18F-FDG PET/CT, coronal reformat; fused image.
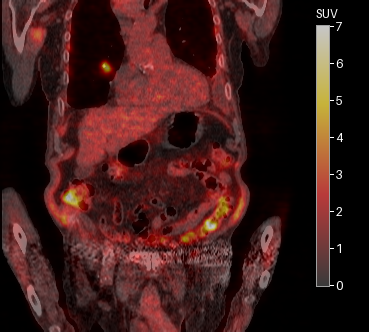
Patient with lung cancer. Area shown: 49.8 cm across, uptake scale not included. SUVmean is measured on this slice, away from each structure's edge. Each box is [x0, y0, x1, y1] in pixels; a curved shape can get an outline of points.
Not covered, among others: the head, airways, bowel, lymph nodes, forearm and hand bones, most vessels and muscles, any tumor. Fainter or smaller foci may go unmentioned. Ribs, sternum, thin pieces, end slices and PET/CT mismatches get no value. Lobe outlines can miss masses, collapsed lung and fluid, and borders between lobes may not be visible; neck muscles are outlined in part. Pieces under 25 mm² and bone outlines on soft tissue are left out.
The plane lies in the front part of the trunk.
[{"structure": "gallbladder", "location": "[75, 165, 93, 177]", "uptake": "mean SUV 0.9, below the liver"}, {"structure": "liver", "location": "[76, 107, 166, 166]", "uptake": "mean SUV 2.1"}, {"structure": "middle lobe of the right lung", "location": "[68, 60, 119, 108]", "uptake": "mean SUV 0.4, well below the liver"}, {"structure": "upper lobe of the left lung", "location": "[165, 0, 215, 76]", "uptake": "mean SUV 0.5, well below the liver"}, {"structure": "upper lobe of the right lung", "location": "[70, 0, 122, 61]", "uptake": "mean SUV 0.4, well below the liver"}, {"structure": "stomach with its contents", "location": "[159, 113, 203, 149] and [115, 139, 149, 164]", "uptake": "mean SUV 0.3, well below the liver"}, {"structure": "right lobe of the thyroid", "location": "[134, 0, 142, 8] and [123, 0, 126, 3]"}, {"structure": "heart muscle", "location": "outline 173,64 192,66 198,69 205,77 209,92 209,97 205,104 187,106 176,100 169,93 164,85 162,73", "uptake": "mean SUV 1.6, below the liver"}, {"structure": "right atrium", "location": "[113, 62, 145, 98]", "uptake": "mean SUV 1.2, below the liver"}, {"structure": "left ventricle", "location": "[176, 69, 205, 102]", "uptake": "mean SUV 1.8, similar to the liver"}, {"structure": "right ventricle", "location": "[135, 58, 184, 108]", "uptake": "mean SUV 1.8, similar to the liver"}, {"structure": "aorta", "location": "[127, 15, 156, 67]", "uptake": "mean SUV 1.6, below the liver"}, {"structure": "right femoral artery", "location": "[100, 244, 111, 278]"}, {"structure": "right femoral vein", "location": "[107, 253, 114, 273]"}, {"structure": "pulmonary artery", "location": "[150, 34, 170, 57]", "uptake": "mean SUV 1.6, below the liver"}, {"structure": "right iliopsoas muscle", "location": "[80, 233, 97, 256] and [86, 259, 92, 265]"}, {"structure": "left pubic bone near the pubic tubercle", "location": "[152, 253, 167, 267]", "uptake": "mean SUV 1.5"}, {"structure": "right pubis", "location": "[127, 251, 149, 269]", "uptake": "mean SUV 1.7"}, {"structure": "right iliac bone", "location": "[68, 216, 73, 222]"}, {"structure": "left humerus", "location": "[243, 0, 265, 16]", "uptake": "mean SUV 0.9"}, {"structure": "right humerus", "location": "[9, 0, 42, 53]", "uptake": "mean SUV 0.7"}, {"structure": "right ribs", "location": "[65, 11, 71, 20] and [65, 32, 69, 40] and [63, 51, 67, 61] and [63, 73, 67, 83] and [58, 98, 62, 115]"}, {"structure": "left ribs", "location": "[208, 0, 214, 7] and [213, 17, 219, 23] and [216, 34, 220, 42] and [218, 54, 223, 67] and [225, 84, 230, 100]"}]
A focus of increased uptake lies in the right lung field, in or next to the middle lobe of the right lung, at [101, 62, 111, 72]; SUV up to 5.8 here. There is a focus of increased uptake at the level of the chest, 16 cm right of the midline (SUV up to 3.5 here), at [33, 30, 40, 40]. A focus of increased uptake lies in the chest, left of the midline, next to the upper lobe of the left lung, at [215, 28, 217, 31]; SUV up to 2.8 here.
Further areas of uptake in the abdomen or pelvis: [63, 189, 78, 205], [202, 219, 216, 230], [216, 199, 227, 217], [182, 234, 187, 241] and [189, 233, 192, 235]; highest among them: peak above the display maximum of SUV 7.